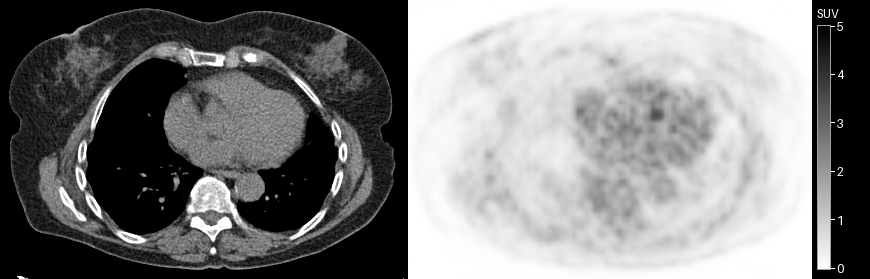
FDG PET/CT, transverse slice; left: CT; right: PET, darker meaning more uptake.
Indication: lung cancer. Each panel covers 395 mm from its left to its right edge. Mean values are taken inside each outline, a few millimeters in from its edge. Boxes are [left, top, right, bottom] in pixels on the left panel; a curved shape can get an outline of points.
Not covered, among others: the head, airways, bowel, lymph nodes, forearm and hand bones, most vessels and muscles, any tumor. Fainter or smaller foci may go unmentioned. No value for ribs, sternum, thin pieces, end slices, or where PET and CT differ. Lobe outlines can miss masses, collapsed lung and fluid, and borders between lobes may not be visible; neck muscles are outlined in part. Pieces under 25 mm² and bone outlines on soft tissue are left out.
Chest.
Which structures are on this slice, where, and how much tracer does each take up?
Left lower lobe, [238, 157, 336, 231], SUVmean 0.7. Right lower lobe, [87, 138, 200, 233], SUVmean 0.8. The right middle lobe is at [91, 60, 185, 148], SUVmean 0.7. The left upper lobe is at [292, 115, 337, 159], SUVmean 0.6. Myocardium outline 269,89 288,92 299,101 304,109 304,128 287,156 276,162 258,163 251,159 251,155 276,151 291,136 295,122 291,104 272,97 247,114 235,113 231,108: SUVmean 2.0. Left atrium [194, 131, 250, 163]: SUVmean 1.8. The right atrium is at [163, 91, 203, 150], SUVmean 1.8. Left ventricle, [223, 98, 294, 154], SUVmean 1.9. The right ventricle is at [197, 72, 268, 108], SUVmean 1.6. The aorta is at [235, 172, 263, 202] and [204, 104, 216, 116], SUVmean 1.6. Left deep back muscles, [218, 232, 265, 254], SUVmean 0.9. The right deep back muscles are at [160, 231, 207, 254], SUVmean 0.9. Right scapula at [59, 188, 83, 219]. Sternum at [190, 51, 224, 65]. Vertebrae (parts of two levels) [191, 178, 233, 213] and [220, 217, 228, 222] and [191, 218, 231, 239]: SUVmean 1.7. The right ribs are at [91, 92, 106, 128] and [78, 141, 85, 162] and [77, 168, 85, 190] and [87, 195, 102, 219] and [188, 206, 192, 214] and [118, 231, 145, 242]. The left ribs are at [295, 78, 320, 105] and [332, 121, 340, 139] and [340, 144, 345, 162] and [332, 172, 342, 196] and [231, 207, 247, 229] and [289, 211, 324, 239].